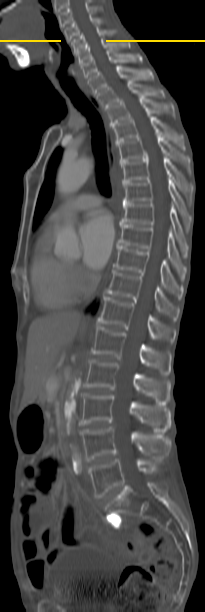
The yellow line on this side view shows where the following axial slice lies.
Level: C5.
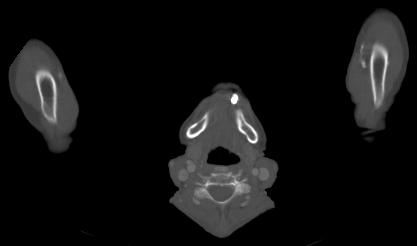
Axial CT, bone window.
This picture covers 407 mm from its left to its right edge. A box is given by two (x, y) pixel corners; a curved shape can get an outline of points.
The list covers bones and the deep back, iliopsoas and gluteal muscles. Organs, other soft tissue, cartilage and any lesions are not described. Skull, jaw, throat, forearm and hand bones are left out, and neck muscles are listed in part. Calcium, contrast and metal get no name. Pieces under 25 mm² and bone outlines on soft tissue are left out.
| Structure | Location |
|---|---|
| part of C4 | (216, 167)-(227, 169) |
| C5 | (193, 171)-(249, 203) |
| part of C6 | (211, 198)-(230, 207) |
| left humerus | (369, 42)-(387, 107) |
| right humerus | (35, 67)-(57, 123) |